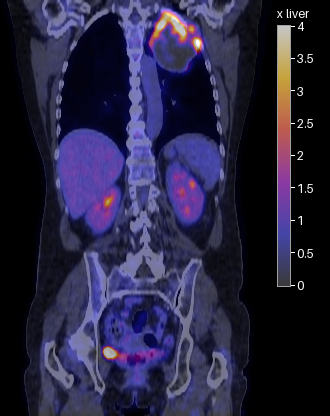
FDG PET/CT, coronal slice; fused image.
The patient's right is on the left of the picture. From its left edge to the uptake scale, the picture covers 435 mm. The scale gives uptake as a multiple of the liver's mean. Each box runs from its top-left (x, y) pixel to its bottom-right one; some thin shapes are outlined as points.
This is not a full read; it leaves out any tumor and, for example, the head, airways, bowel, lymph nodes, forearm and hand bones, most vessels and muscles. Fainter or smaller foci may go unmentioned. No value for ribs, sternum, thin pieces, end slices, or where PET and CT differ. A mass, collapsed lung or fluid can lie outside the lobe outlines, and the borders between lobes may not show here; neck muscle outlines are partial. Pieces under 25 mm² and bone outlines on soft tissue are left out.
The plane lies in the middle of the trunk.
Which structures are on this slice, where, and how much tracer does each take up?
| Structure | Location | Uptake |
|---|---|---|
| left kidney | (166, 166) to (204, 224) | mean uptake 1.3 times the liver's |
| right kidney | (85, 188) to (120, 234) | mean uptake 1.4 times the liver's |
| liver | (58, 128) to (123, 218) | mean uptake on this slice 1.0 times the whole liver's mean |
| left lower lobe | (155, 72) to (218, 155) | mean uptake 0.2 times the liver's |
| right lower lobe | (59, 63) to (130, 155) | mean uptake 0.2 times the liver's |
| left upper lobe | (182, 53) to (205, 74) and (158, 66) to (171, 74) and (145, 31) to (150, 52) | - |
| right upper lobe | (65, 13) to (127, 87) | mean uptake 0.2 times the liver's |
| spleen | (164, 134) to (220, 190) and (174, 163) to (178, 165) | mean uptake 0.7 times the liver's |
| aorta | (141, 56) to (162, 140) | mean uptake 0.7 times the liver's |
| left deep back muscles | (152, 216) to (178, 255) and (141, 0) to (151, 5) | mean uptake 0.3 times the liver's |
| right deep back muscles | (114, 0) to (127, 5) and (117, 247) to (129, 252) and (128, 235) to (133, 237) | - |
| left gluteus maximus | (216, 313) to (229, 352) | - |
| right gluteus maximus | (46, 313) to (56, 331) | - |
| left gluteus medius | (195, 272) to (215, 334) | mean uptake 0.2 times the liver's |
| right gluteus medius | (54, 260) to (85, 327) | mean uptake 0.3 times the liver's |
| right gluteus minimus | (68, 325) to (77, 334) | - |
| left ilium and ischium | outline (191, 260) (201, 260) (201, 265) (195, 275) (193, 306) (190, 324) (188, 325) (188, 334) (193, 341) (188, 363) (190, 377) (184, 390) (176, 393) (175, 396) (168, 396) (166, 388) (173, 381) (176, 371) (177, 350) (183, 334) (180, 316) (174, 310) (181, 290) (183, 272) | mean uptake 0.3 times the liver's |
| right ilium, acetabulum and ischium | (71, 250) to (106, 393) | mean uptake 0.5 times the liver's |
| sacrum | (106, 266) to (180, 309) | mean uptake 0.5 times the liver's |
| left clavicle | (180, 0) to (196, 8) | - |
| right clavicle | (67, 0) to (88, 12) | mean uptake 0.4 times the liver's |
| left femur | (207, 353) to (226, 390) | mean uptake 0.2 times the liver's |
| right femur | (45, 341) to (72, 387) and (70, 341) to (78, 352) | mean uptake 0.2 times the liver's |
| left humerus | (207, 0) to (233, 18) | mean uptake 0.2 times the liver's |
| right humerus | (43, 0) to (64, 24) | mean uptake 0.2 times the liver's |
| left scapula | (187, 3) to (221, 27) | mean uptake 0.4 times the liver's |
| right scapula | (48, 0) to (83, 37) | mean uptake 0.5 times the liver's |
| vertebrae (parts of 15 levels) | (130, 0) to (140, 5) and (112, 3) to (131, 18) and (138, 3) to (157, 18) and (124, 16) to (143, 37) and (126, 38) to (142, 52) and (128, 50) to (141, 65) and (132, 94) to (140, 108) and (130, 109) to (140, 124) and (128, 125) to (148, 143) and (129, 144) to (153, 162) and (129, 163) to (154, 184) and (130, 185) to (135, 199) and (149, 185) to (159, 199) and outline (133, 200) (136, 203) (136, 215) (139, 216) (145, 210) (146, 218) (151, 222) (150, 227) (149, 224) (143, 221) (138, 230) (135, 230) (134, 222) (137, 216) (125, 215) (125, 210) (129, 209) and (152, 200) to (158, 212) and (148, 203) to (150, 209) and (131, 222) to (133, 230) and (139, 225) to (149, 243) and outline (144, 241) (146, 241) (152, 253) (157, 253) (157, 262) (151, 262) (152, 256) (146, 255) (145, 252) (141, 252) (138, 259) (129, 259) (129, 253) (132, 253) (134, 256) (135, 253) (143, 249) and outline (161, 253) (162, 259) (160, 268) (158, 268) (157, 271) (155, 271) (155, 269) (152, 268) (151, 265) (148, 265) (146, 260) (149, 260) (150, 263) (157, 263) and (126, 256) to (140, 271) and (129, 263) to (133, 265) | mean uptake 0.8 times the liver's |
| right ribs | (86, 9) to (108, 27) and (120, 22) to (124, 27) and (70, 41) to (75, 49) and (62, 63) to (66, 71) and (59, 81) to (63, 90) and (56, 97) to (61, 102) and (56, 109) to (60, 118) and (56, 125) to (59, 137) and (55, 150) to (58, 159) and (56, 178) to (59, 187) and (65, 206) to (66, 212) | - |
| left ribs | outline (161, 9) (171, 9) (172, 13) (176, 13) (176, 15) (182, 19) (186, 27) (184, 27) (183, 24) (180, 24) (179, 21) (175, 21) (174, 18) (170, 18) (169, 15) (164, 15) (164, 13) (161, 12) and (145, 22) to (149, 27) and (196, 41) to (203, 49) and (205, 63) to (210, 71) and (210, 78) to (215, 83) and (213, 91) to (217, 99) and (215, 106) to (219, 115) and (217, 122) to (220, 133) and (220, 144) to (223, 155) and (221, 169) to (223, 180) and (216, 197) to (217, 205) | - |
On PET there is increased uptake at (180, 191) to (183, 193), (186, 206) to (187, 212) and (190, 181) to (193, 187), in or next to the left kidney (highest among them: peak uptake 2.7 times the liver's mean). On PET there is increased uptake at (104, 197) to (113, 209), in or next to the right kidney (peak uptake 3.5 times the liver's mean).
Increased uptake in the chest, left of the midline covers (148, 13) to (203, 52) (peak above 4 times the liver's mean, the top of the scale).
There is also increased uptake at (103, 347) to (121, 359) (peak above 4 times the liver's mean, the top of the scale).